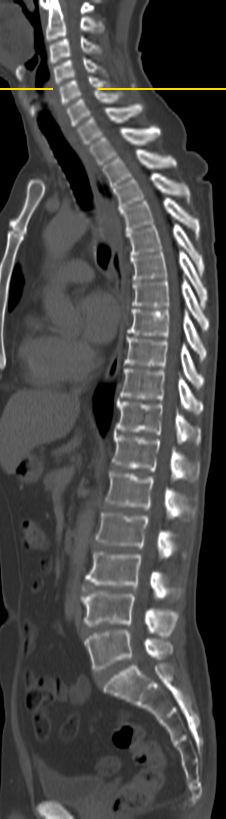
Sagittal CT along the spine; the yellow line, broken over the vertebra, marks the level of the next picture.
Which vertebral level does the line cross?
The line runs through the body of C5.
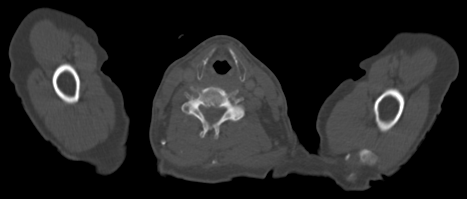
CT, axial slice, bone window.
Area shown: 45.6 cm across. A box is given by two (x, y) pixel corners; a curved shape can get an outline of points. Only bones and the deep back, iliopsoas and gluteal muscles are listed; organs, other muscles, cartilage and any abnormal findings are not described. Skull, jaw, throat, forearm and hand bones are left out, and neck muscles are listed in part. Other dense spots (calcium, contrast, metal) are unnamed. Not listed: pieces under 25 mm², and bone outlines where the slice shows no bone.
The C5 vertebra is at (181, 86)-(243, 139). Left humerus: (373, 88)-(404, 132). Right humerus: (52, 63)-(79, 104). Left scapula: (359, 150)-(377, 164). The left deep back muscles (part) are at (223, 134)-(237, 150).